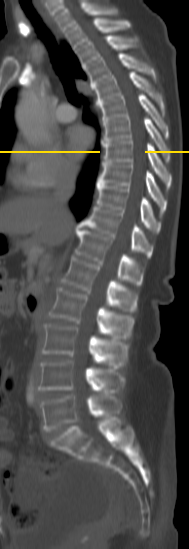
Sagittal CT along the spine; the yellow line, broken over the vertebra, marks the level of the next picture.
The line crosses the T8 vertebral body.
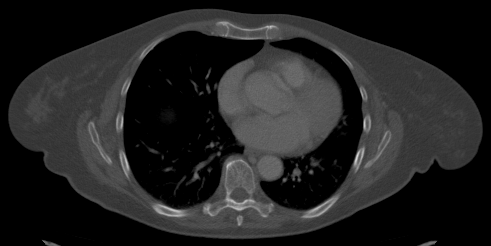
Transverse CT slice, bone window.
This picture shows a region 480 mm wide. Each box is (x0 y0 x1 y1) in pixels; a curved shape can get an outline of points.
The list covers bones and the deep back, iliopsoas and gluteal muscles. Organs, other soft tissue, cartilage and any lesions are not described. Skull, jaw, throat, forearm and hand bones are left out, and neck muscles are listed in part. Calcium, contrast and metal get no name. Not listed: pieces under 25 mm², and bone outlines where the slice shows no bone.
Anatomy:
Part of T7: (238 215 241 225)
T8 vertebra: (208 160 271 216)
Left 4th rib: (333 51 352 68)
Left 5th rib: (359 86 366 100)
Left 6th rib: (364 115 371 133)
Left 7th rib: (353 147 363 173)
Left 8th rib: (301 195 337 217)
Right 4th rib: (139 40 160 60)
Right 5th rib: (121 80 129 96)
Right 6th rib: (116 114 123 131)
Right 7th rib: (119 151 129 180)
Right 8th rib: (153 204 189 216) and (202 204 211 212)
Sternum: (226 23 269 39)
Left scapula: (365 131 390 167)
Right scapula: (88 122 110 163)
Left deep back muscles: (245 211 280 225)
Right deep back muscles: (202 209 234 225)